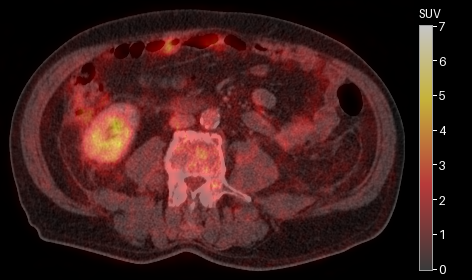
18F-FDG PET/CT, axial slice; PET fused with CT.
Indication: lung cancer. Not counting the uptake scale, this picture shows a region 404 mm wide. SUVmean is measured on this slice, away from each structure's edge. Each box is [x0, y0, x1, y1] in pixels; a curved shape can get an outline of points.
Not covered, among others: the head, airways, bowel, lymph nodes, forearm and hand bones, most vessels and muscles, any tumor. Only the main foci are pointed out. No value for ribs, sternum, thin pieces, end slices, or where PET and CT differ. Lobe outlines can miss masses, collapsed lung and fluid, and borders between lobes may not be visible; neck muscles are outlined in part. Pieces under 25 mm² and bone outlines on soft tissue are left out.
Abdomen.
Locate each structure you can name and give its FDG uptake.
Structures:
- Right kidney: [83, 103, 139, 162]; mean SUV 3.2
- Aorta: [200, 109, 220, 127]; mean SUV 2.0
- IVC: [169, 114, 194, 128]; mean SUV 2.2
- Left paraspinal muscles: [200, 203, 263, 247]; mean SUV 0.9
- Right paraspinal muscles: [117, 200, 185, 244]; mean SUV 0.9
- Left psoas muscle: [232, 141, 274, 190]; mean SUV 1.3
- Right psoas muscle: [124, 138, 162, 185]; mean SUV 1.3
- Vertebrae (parts of two levels): [166, 132, 250, 207] and [177, 191, 185, 204] and [200, 194, 206, 205]; mean SUV 2.3
Increased uptake in or close to the right kidney lies at [93, 135, 97, 140], [97, 137, 121, 148] and [111, 119, 121, 134]; brightest of these: SUV up to 4.9 here.